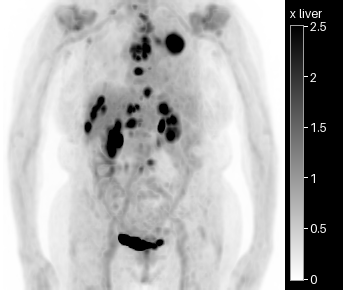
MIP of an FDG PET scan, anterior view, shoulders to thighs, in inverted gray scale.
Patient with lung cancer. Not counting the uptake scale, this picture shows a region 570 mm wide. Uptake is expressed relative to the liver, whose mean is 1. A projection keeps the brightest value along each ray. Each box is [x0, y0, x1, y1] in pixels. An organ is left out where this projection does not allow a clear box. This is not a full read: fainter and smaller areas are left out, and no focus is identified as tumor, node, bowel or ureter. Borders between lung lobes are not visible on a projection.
The left kidney is at [153, 99, 182, 148], peak over 2.5 x liver, where the scale ends. The right kidney is at [99, 117, 128, 163], peak over 2.5 x liver, where the scale ends. Urinary bladder, [117, 234, 164, 250], peak over 2.5 x liver, where the scale ends.
There is a focus of increased uptake in the chest, left of the midline (peak over 2.5 x liver, where the scale ends), at [161, 32, 185, 55]. A focus of increased uptake lies over the spine, at [133, 67, 143, 75]; peak over 2.5 x liver, where the scale ends. An area of increased uptake lies in the chest, left of the midline, covering [128, 22, 153, 60]; peak over 2.5 x liver, where the scale ends. There is a focus of increased uptake over the spine (peak over 2.5 x liver, where the scale ends), at [143, 87, 152, 98]. Focal uptake over the spine, at [132, 104, 136, 113]: peak over 2.5 x liver, where the scale ends. At the edge of a vertebra, degenerative change or muscle can take up FDG; infection, inflammation or a tumor can look the same.
Further areas of uptake project over the abdomen or pelvis at [89, 95, 104, 122], [84, 122, 91, 133], [126, 104, 132, 115] and [134, 105, 139, 109]; brightest of these: peak over 2.5 x liver, where the scale ends.